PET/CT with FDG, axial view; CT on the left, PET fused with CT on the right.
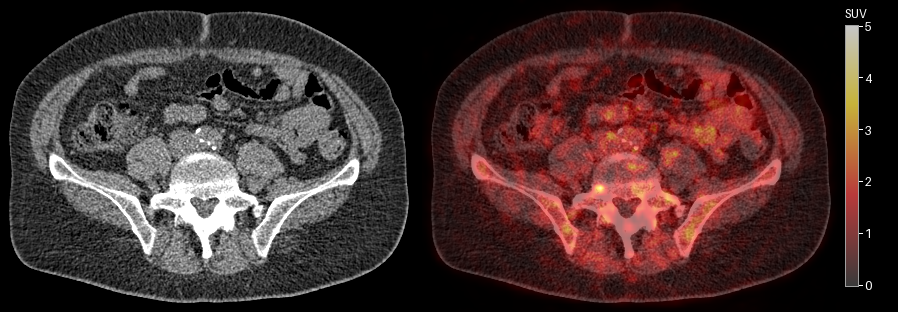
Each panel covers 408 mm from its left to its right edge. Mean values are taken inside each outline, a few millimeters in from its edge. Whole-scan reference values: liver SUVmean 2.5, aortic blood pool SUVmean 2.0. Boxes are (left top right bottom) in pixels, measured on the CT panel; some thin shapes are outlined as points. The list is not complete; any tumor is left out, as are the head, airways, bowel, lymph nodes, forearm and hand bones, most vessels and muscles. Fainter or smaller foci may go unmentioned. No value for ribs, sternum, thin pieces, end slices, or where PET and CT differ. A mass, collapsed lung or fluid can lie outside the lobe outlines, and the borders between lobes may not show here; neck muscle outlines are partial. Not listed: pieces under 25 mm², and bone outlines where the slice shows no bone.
Pelvis.
Left common iliac artery: (208 133 221 149). The right common iliac artery is at (196 127 210 143). Left deep back muscles (214 233 253 272): SUVmean about 1.4. Right deep back muscles, (157 224 199 271), SUVmean about 1.3. Right gluteus maximus at (117 240 130 245). Left gluteus medius (285 186 350 231): SUVmean about 0.8. The right gluteus medius is at (59 183 127 228), SUVmean about 0.9. Left iliopsoas, (237 143 307 194), SUVmean about 1.2. The right iliopsoas is at (74 138 169 191), SUVmean about 1.1. Left ilium outline 354,158 358,159 360,166 352,183 334,186 302,200 279,226 266,255 257,254 251,235 277,196 304,192 326,183: SUVmean about 2.0. The right ilium is at outline 53,152 79,175 138,199 147,223 155,229 150,254 144,251 127,216 110,198 95,189 51,174 48,161, SUVmean about 1.9. The sacrum is at (254 206 261 215). Vertebrae (parts of two levels) (191 153 210 158) and outline 228,178 235,179 239,191 253,196 256,203 231,214 227,231 219,226 207,235 210,255 204,257 202,240 193,224 185,222 182,215 172,209 154,208 151,199 159,193 169,192 174,183 207,183: SUVmean about 1.8.